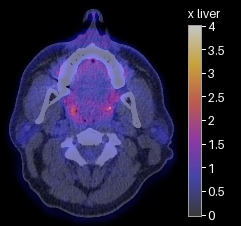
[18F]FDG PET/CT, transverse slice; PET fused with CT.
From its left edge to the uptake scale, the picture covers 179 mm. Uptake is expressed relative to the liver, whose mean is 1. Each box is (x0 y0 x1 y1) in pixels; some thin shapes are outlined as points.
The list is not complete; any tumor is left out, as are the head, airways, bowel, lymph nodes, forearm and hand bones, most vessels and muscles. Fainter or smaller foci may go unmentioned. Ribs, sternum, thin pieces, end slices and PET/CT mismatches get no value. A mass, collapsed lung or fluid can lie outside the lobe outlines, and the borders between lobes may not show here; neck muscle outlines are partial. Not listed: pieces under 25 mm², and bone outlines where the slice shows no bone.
Level of the upper cervical spine.
Structures:
- Cervical vertebrae (parts of two levels): (78 128 102 144) and (98 134 120 164) and (61 140 71 147) and (66 149 77 158) and (70 151 83 164); mean uptake 0.6 times the liver's
A focus of increased uptake lies at the level of the upper neck, right of the midline, in front of the spine, at (64 95 82 121); peak uptake 2.1 times the liver's mean. Focal uptake at the level of the upper neck, left of the midline, in front of the spine, at (100 91 119 114): peak uptake 1.9 times the liver's mean.